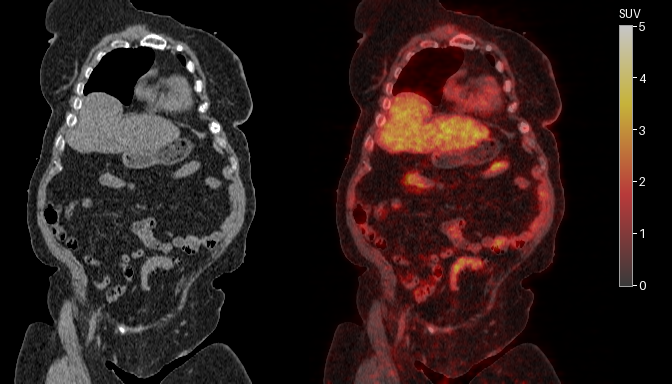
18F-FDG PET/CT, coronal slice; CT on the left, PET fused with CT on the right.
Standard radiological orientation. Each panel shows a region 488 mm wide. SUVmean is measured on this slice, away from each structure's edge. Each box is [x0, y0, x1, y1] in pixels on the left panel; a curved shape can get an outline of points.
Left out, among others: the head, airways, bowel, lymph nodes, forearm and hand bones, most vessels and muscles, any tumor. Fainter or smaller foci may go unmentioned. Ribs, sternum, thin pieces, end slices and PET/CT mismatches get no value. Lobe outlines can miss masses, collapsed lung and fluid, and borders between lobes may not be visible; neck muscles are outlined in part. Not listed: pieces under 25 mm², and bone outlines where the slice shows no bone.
The plane lies in the front part of the trunk.
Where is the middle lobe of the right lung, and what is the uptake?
At [84, 79, 136, 104]; mean SUV 0.7, well below the liver.
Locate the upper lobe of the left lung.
At [178, 56, 184, 65].
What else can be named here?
Right iliopsoas muscle: [73, 307, 78, 316]
Right pubic bone near the pubic tubercle: [119, 326, 123, 332]
Right atrium: [134, 79, 147, 96]
Right ribs: [110, 41, 123, 46] and [96, 52, 104, 59] and [85, 67, 91, 78] and [77, 84, 83, 93] and [73, 99, 80, 108] and [66, 114, 75, 123] and [56, 135, 62, 147]
Upper lobe of the right lung: [89, 47, 153, 78]; mean SUV 0.5, well below the liver
Right femoral artery: [89, 313, 95, 332]
Stomach with its contents: [121, 137, 192, 168]; mean SUV 0.8, well below the liver
Left ribs: [190, 62, 193, 68] and [199, 81, 201, 89]
Liver: [65, 92, 179, 153]; mean SUV 2.6
Sternum: [141, 34, 165, 48]
Right ventricle: [148, 75, 191, 111]; mean SUV 1.4, below the liver